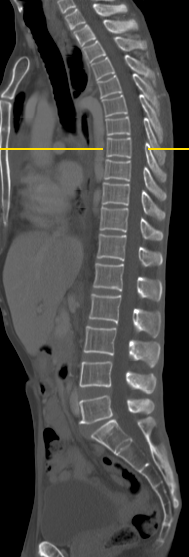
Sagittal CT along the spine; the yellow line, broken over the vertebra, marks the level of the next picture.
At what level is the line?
The line runs through the body of T8.
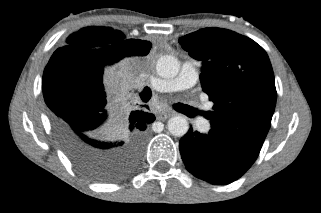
CT, axial slice, soft-tissue window.
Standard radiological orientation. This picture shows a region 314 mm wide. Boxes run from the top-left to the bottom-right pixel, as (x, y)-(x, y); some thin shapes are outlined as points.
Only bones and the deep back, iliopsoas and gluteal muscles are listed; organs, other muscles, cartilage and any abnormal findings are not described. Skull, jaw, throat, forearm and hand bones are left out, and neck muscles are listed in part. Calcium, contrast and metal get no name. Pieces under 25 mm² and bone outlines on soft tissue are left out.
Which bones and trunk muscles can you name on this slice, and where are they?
On this slice:
- Part of T7: (160, 181)-(165, 189)
- T8 vertebra: (134, 134)-(191, 187)
- Left 4th rib: (248, 34)-(268, 50)
- Left 5th rib: (276, 77)-(281, 95)
- Left 6th rib: (271, 113)-(278, 127)
- Left 7th rib: (257, 142)-(267, 164)
- Left 8th rib: (212, 179)-(242, 190)
- Right 4th rib: (45, 31)-(62, 50)
- Right 5th rib: (34, 77)-(41, 96)
- Right 6th rib: (42, 116)-(50, 133)
- Right 7th rib: (58, 153)-(73, 175)
- Right 8th rib: (91, 184)-(123, 190)
- Sternum: (144, 23)-(171, 33)
- Left scapula: (266, 114)-(298, 159)
- Right scapula: (23, 113)-(46, 148)
- Left deep back muscles: (168, 181)-(199, 200)
- Right deep back muscles: (123, 182)-(159, 198)